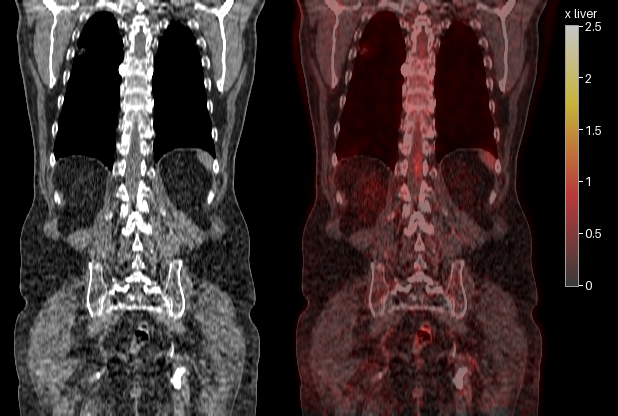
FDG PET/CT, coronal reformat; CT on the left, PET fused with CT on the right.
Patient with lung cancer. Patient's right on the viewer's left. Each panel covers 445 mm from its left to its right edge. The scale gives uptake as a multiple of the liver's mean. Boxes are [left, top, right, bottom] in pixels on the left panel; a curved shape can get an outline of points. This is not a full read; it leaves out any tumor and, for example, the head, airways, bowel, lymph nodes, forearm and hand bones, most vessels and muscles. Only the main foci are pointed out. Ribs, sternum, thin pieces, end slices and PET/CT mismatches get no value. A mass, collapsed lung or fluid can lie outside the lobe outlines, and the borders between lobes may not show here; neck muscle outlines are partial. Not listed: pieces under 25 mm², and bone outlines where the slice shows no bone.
The plane lies in the back part of the trunk.
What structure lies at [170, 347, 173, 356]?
Left hip bone.
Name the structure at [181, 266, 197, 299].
Left gluteus medius, mean uptake 0.2 times the liver's.
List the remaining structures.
Vertebrae (parts of 16 levels): [137, 3, 143, 12] and [119, 6, 124, 15] and [132, 16, 148, 27] and [125, 22, 138, 37] and [143, 25, 158, 37] and [129, 38, 134, 55] and [146, 38, 150, 55] and [125, 56, 148, 74] and [124, 72, 147, 90] and [124, 91, 148, 105] and [124, 106, 147, 124] and [121, 122, 132, 140] and [138, 125, 147, 140] and [121, 141, 129, 155] and [140, 141, 146, 155] and [119, 160, 125, 174] and [140, 160, 145, 174] and [137, 181, 150, 209] and [116, 185, 127, 199] and [143, 200, 148, 212] and [120, 203, 125, 215] and [159, 210, 164, 215] and [105, 213, 112, 218] and [126, 213, 147, 234] and [148, 225, 151, 234] and [121, 228, 125, 234] and [132, 235, 142, 249] and [132, 253, 144, 268] and [126, 272, 150, 284]; mean uptake 0.5 times the liver's
Right gluteus maximus: [30, 282, 77, 415]; mean uptake 0.2 times the liver's
Right ilium: [86, 263, 105, 315]; mean uptake 0.3 times the liver's
Left ribs: [159, 22, 165, 27] and [189, 22, 198, 27] and [198, 38, 205, 49] and [153, 41, 156, 46] and [149, 53, 152, 68] and [202, 56, 209, 68] and [149, 69, 152, 80] and [205, 78, 210, 90] and [208, 100, 212, 112] and [149, 119, 153, 133] and [212, 128, 216, 140] and [214, 160, 218, 171] and [148, 169, 154, 177] and [208, 191, 213, 202]
Spleen: [197, 153, 211, 168]
Sacrum: [101, 285, 169, 315]; mean uptake 0.2 times the liver's
Left lower lobe: [153, 41, 213, 159]; mean uptake 0.2 times the liver's
Left deep back muscles: [145, 216, 179, 268] and [144, 0, 162, 21]; mean uptake 0.2 times the liver's
Left scapula: outline 225,0 232,0 232,5 222,22 225,49 224,80 221,93 217,87 218,78 222,77 223,49 219,19 213,12 202,12 201,8 195,8 195,6 205,6 206,9 219,9; mean uptake 0.3 times the liver's
Left ilium: [165, 260, 184, 318]; mean uptake 0.3 times the liver's
Left upper lobe: [160, 22, 194, 46]
Right gluteus medius: [83, 272, 87, 281]
Right deep back muscles: [92, 231, 129, 277] and [116, 0, 136, 21]; mean uptake 0.3 times the liver's
Right scapula: outline 43,0 53,0 57,6 74,6 75,3 78,3 73,12 59,12 55,19 55,27 52,31 51,56 51,68 55,83 52,84 52,87 50,87 50,34 54,19; mean uptake 0.4 times the liver's
Right ribs: [97, 0, 118, 12] and [80, 16, 88, 21] and [119, 22, 123, 27] and [72, 31, 78, 40] and [123, 38, 127, 43] and [67, 50, 73, 58] and [124, 53, 126, 58] and [63, 72, 68, 83] and [58, 97, 62, 108] and [52, 122, 56, 137] and [119, 122, 121, 127] and [50, 153, 54, 165] and [113, 166, 117, 174] and [54, 191, 58, 202]
Left ischium: [170, 366, 184, 387]
Right lower lobe: [54, 47, 122, 168]; mean uptake 0.2 times the liver's
Left gluteus maximus: [198, 285, 243, 415]; mean uptake 0.2 times the liver's
Right upper lobe: [78, 13, 122, 58] and [77, 50, 79, 55]; mean uptake 0.2 times the liver's
Right ischium: [96, 372, 98, 377]